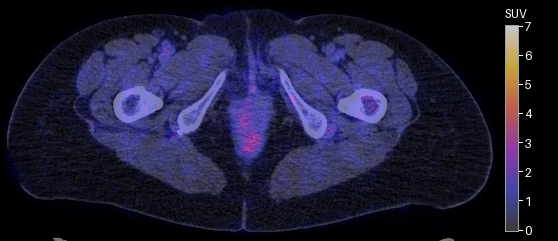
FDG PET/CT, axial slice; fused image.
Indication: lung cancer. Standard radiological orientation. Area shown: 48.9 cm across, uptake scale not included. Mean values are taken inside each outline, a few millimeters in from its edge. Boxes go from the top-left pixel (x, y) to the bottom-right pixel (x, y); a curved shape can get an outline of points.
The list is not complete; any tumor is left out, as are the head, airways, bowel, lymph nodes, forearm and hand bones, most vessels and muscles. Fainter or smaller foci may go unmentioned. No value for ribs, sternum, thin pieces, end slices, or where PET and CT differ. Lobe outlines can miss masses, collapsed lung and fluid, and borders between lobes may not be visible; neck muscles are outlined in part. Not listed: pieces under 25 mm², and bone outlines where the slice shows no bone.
The slice passes through the pelvis.
The left gluteus maximus is at (273, 133) to (392, 198), mean SUV 0.7. Right gluteus maximus (104, 131) to (221, 192): mean SUV 0.7. Left ischiopubic ramus and ischium, outline (279, 69) (286, 74) (297, 95) (325, 116) (325, 130) (318, 138) (309, 135) (302, 125) (282, 85), mean SUV 1.4. Right ischiopubic ramus and ischium outline (222, 71) (225, 71) (225, 78) (197, 127) (179, 135) (178, 117) (182, 109) (205, 96): mean SUV 1.2. The left femur is at (338, 88) to (386, 122), mean SUV 1.5. Right femur (113, 86) to (161, 122): mean SUV 1.3.